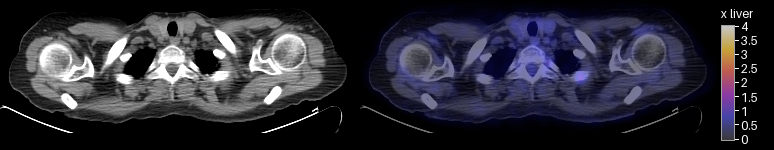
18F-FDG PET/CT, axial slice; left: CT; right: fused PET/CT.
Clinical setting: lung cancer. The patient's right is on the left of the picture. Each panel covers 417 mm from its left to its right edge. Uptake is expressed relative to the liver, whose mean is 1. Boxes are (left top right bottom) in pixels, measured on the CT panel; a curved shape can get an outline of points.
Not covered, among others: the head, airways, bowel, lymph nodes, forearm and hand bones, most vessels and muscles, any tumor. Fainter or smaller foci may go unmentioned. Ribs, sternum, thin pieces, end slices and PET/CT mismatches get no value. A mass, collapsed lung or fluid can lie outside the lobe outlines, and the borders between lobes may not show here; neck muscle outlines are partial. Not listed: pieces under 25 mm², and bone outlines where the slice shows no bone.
Level of the thoracic inlet.
[{"structure": "left upper lobe", "location": "(196 51 216 72)"}, {"structure": "right upper lobe", "location": "(126 49 153 76)"}, {"structure": "left thyroid lobe", "location": "(177 21 184 35)"}, {"structure": "right thyroid lobe", "location": "(159 21 168 37)"}, {"structure": "left deep back muscles", "location": "(176 79 196 98)", "uptake": "mean uptake 0.3 times the liver's"}, {"structure": "right deep back muscles", "location": "(147 79 167 97)", "uptake": "mean uptake 0.4 times the liver's"}, {"structure": "left clavicle", "location": "(217 31 235 52)"}, {"structure": "right clavicle", "location": "(105 40 124 66)"}, {"structure": "left humerus", "location": "(271 34 304 73)", "uptake": "mean uptake 0.1 times the liver's"}, {"structure": "right humerus", "location": "(39 43 73 79)", "uptake": "mean uptake 0.1 times the liver's"}, {"structure": "left scapula", "location": "(249 48 281 74) and (265 87 282 102)", "uptake": "mean uptake 0.3 times the liver's"}, {"structure": "right scapula", "location": "(62 58 93 81) and (61 94 76 107)", "uptake": "mean uptake 0.2 times the liver's"}, {"structure": "vertebrae (parts of two levels)", "location": "(159 46 184 63) and (147 64 170 79) and (175 65 197 80) and (165 77 178 83)"}, {"structure": "right ribs", "location": "(120 54 131 61) and (151 62 156 68) and (117 74 132 83)"}, {"structure": "left ribs", "location": "(213 50 223 58) and (186 60 196 69) and (206 71 227 81)"}]